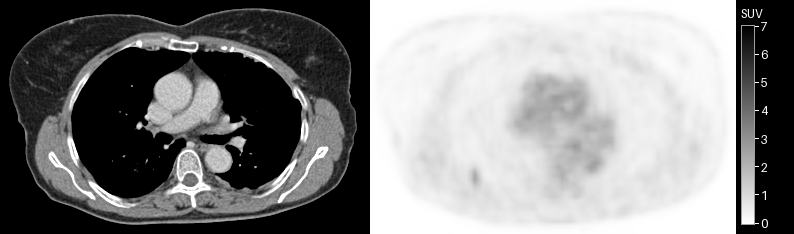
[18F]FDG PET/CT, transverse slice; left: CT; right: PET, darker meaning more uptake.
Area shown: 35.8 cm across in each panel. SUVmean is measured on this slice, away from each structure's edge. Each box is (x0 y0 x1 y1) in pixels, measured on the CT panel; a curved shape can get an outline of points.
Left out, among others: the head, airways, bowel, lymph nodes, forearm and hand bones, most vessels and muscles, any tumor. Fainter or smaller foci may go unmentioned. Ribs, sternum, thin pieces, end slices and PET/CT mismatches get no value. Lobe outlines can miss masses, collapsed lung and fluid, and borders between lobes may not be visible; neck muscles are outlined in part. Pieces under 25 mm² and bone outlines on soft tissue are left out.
The slice passes through the chest.
The left lower lobe is at (219 141 296 189), SUVmean 0.6. The right lower lobe is at (74 128 174 197), SUVmean 0.6. Left upper lobe, (192 53 301 143), SUVmean 0.5. Right upper lobe, (72 48 188 140), SUVmean 0.5. Aorta, (154 73 191 109) and (205 145 231 172), SUVmean 2.1. Pulmonary artery, (165 78 218 132) and (234 138 245 146), SUVmean 2.2. The left deep back muscles are at (197 193 227 207), SUVmean 0.9. Right deep back muscles (159 193 188 209): SUVmean 0.8. The left scapula is at (279 147 327 201). The right scapula is at (49 152 94 197). Sternum: (170 40 197 51). Vertebrae (parts of two levels), outline 185,150 195,151 201,164 201,180 215,190 197,190 191,195 179,190 165,197 166,191 180,181 177,159 and (191 198 195 206), SUVmean 1.7. The right ribs are at (69 76 87 107) and (68 138 78 166) and (89 182 135 207). Left ribs: (239 47 272 67) and (294 88 305 107) and (300 121 307 141) and (257 161 295 197).